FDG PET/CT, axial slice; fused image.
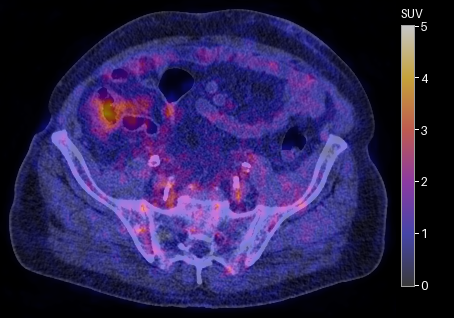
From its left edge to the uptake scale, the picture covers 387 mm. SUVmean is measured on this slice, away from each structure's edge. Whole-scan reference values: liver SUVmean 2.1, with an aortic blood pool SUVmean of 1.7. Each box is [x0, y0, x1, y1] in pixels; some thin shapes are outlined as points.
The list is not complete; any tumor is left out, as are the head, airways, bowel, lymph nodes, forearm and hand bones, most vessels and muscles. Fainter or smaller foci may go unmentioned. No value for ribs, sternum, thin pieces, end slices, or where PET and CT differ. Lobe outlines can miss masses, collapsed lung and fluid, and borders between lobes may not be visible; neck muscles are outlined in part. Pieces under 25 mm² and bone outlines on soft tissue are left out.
Pelvis.
On this slice:
Left iliac artery: [242, 163, 250, 171]
Right iliac artery: [148, 155, 158, 166]
Left iliac vein: [234, 180, 250, 197]
Right iliac vein: [151, 173, 166, 188]
Left deep back muscles: [205, 267, 230, 289]; SUVmean 1.0
Right deep back muscles: [165, 263, 193, 288]; SUVmean 0.7
Left gluteus maximus: [242, 241, 340, 288]; SUVmean 0.7
Right gluteus maximus: [48, 229, 158, 286]; SUVmean 0.7
Left gluteus medius: outline 345,161 352,164 357,178 349,219 340,228 315,239 271,248 271,240 277,232 320,206 333,192; SUVmean 1.0
Right gluteus medius: outline 42,166 46,166 79,203 123,226 127,236 123,240 104,239 60,222 48,209 40,189 39,170; SUVmean 0.8
Left gluteus minimus: [316, 169, 335, 200]
Right gluteus minimus: outline 51,152 61,156 79,185 106,207 107,212 88,205 71,191 64,178 53,168; SUVmean 0.7
Left iliopsoas: [248, 141, 324, 205]; SUVmean 1.3
Right iliopsoas: [82, 152, 149, 199]; SUVmean 1.1
Left ilium: outline 331,134 340,137 346,147 331,165 322,190 310,204 280,223 259,257 248,265 248,237 260,219 261,208 288,205 304,193 311,184; SUVmean 1.2
Right ilium: outline 62,129 100,188 116,197 145,203 142,210 156,241 153,260 149,262 143,257 116,212 97,201 77,182 62,152 51,139 54,132; SUVmean 1.4
Sacrum: [145, 195, 259, 279]; SUVmean 1.2